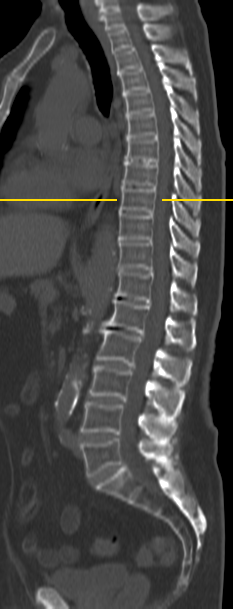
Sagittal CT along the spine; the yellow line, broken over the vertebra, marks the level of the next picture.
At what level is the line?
The line runs through the body of T9.
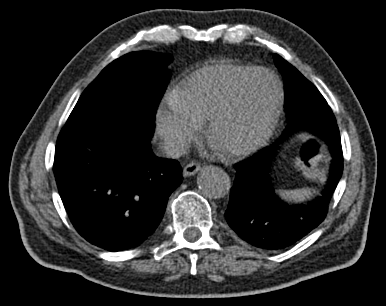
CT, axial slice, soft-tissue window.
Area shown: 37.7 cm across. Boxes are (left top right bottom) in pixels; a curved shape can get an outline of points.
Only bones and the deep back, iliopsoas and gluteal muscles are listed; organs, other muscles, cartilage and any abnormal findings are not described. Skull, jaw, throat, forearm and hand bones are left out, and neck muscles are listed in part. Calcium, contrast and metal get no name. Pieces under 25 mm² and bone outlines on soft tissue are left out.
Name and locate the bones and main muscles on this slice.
The part of T8 is at (190 253 197 274). The T9 vertebra is at (155 192 221 258). Left rib 6 at (315 79 337 111). Left rib 7 at (341 132 349 160). Left rib 8: (333 182 345 207). The left rib 9 is at outline 318,232 320,232 317,237 308,246 295,254 283,260 269,258 288,252 299,242. The right rib 5 is at (108 48 118 58). Right rib 6 at (59 92 78 124). Right rib 7: (45 144 54 169). Right rib 8: (53 193 69 227). Right rib 9: (101 250 135 260). Sternum at (189 30 212 40). The left paraspinal muscles are at (199 252 252 275). Right paraspinal muscles: (136 253 188 274).